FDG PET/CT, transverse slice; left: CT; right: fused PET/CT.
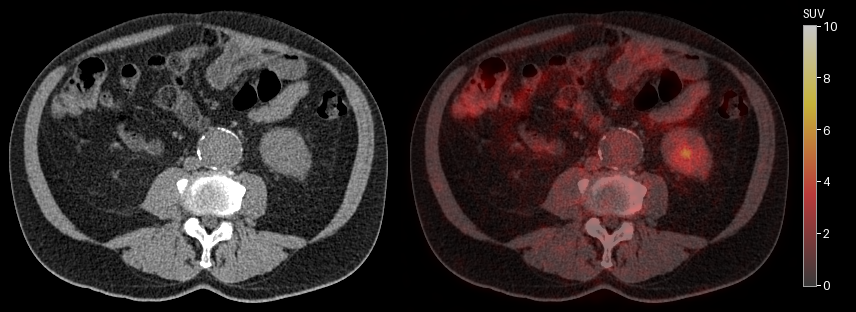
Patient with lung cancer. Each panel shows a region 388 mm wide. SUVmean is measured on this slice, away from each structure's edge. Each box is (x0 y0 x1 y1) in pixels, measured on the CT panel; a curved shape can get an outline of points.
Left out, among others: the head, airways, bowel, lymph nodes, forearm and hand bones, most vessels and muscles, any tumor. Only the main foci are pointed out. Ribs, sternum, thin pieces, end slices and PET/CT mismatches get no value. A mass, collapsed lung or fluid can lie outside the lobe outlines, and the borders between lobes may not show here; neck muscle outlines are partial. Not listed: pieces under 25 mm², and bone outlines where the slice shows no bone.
Abdominal level.
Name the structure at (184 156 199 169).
IVC.
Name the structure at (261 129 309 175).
Left kidney, mean SUV 2.8.
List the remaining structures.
Vertebrae (parts of two levels): (203 178 245 214) and (178 179 186 189) and (184 218 197 228) and (221 222 232 234) and outline 192,226 199,226 207,235 222,227 229,235 209,247 208,266 201,265 204,247 200,239 187,234 186,230; mean SUV 1.0
Right psoas muscle: (146 169 180 217); mean SUV 1.2
Left psoas muscle: (243 175 265 221); mean SUV 0.8
Right paraspinal muscles: (127 233 197 277); mean SUV 0.9
Left paraspinal muscles: (215 233 280 280); mean SUV 0.8
Aorta: (197 129 242 168); mean SUV 1.6
Increased uptake in or close to the left kidney lies at (279 148 289 158); SUV up to 5.2 here.